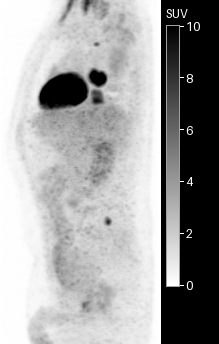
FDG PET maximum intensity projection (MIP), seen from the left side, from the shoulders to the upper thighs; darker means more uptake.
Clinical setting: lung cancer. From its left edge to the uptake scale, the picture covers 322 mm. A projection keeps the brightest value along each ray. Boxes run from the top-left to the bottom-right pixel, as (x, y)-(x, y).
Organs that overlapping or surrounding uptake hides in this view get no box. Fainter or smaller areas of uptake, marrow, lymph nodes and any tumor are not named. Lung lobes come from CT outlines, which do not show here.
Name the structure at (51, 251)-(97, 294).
Urinary bladder, peak SUV 4.9 in this picture.
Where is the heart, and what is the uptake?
At (34, 64)-(96, 114); peak above SUV 10, the top of the scale.
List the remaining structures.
Kidney region: (77, 131)-(121, 194); peak SUV 6.1 in this picture
A focus of increased uptake lies at the level of the chest, at (85, 67)-(107, 88); peak above SUV 10, the top of the scale. There is a focus of increased uptake at the level of the abdomen (peak SUV 9.7 in this picture), at (89, 88)-(105, 106). A focus of increased uptake lies at the level of the lower neck, at (82, 0)-(108, 20); peak SUV 8.6 in this picture. Focal uptake at the level of the pelvis, at (103, 217)-(111, 225): peak SUV 8.5 in this picture. There is a focus of increased uptake at the level of the lower neck (peak SUV 7.1 in this picture), at (58, 0)-(77, 23). There is a focus of increased uptake at the level of the chest (peak SUV 6.6 in this picture), at (92, 41)-(99, 47).
Further areas of uptake project over the abdomen or pelvis at (80, 299)-(90, 312); peak SUV 6.1 in this picture.